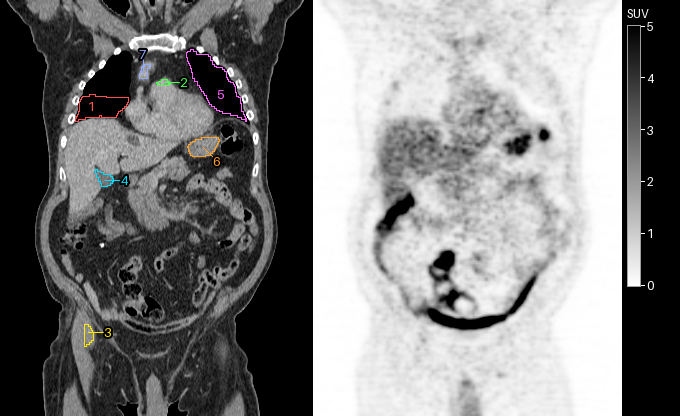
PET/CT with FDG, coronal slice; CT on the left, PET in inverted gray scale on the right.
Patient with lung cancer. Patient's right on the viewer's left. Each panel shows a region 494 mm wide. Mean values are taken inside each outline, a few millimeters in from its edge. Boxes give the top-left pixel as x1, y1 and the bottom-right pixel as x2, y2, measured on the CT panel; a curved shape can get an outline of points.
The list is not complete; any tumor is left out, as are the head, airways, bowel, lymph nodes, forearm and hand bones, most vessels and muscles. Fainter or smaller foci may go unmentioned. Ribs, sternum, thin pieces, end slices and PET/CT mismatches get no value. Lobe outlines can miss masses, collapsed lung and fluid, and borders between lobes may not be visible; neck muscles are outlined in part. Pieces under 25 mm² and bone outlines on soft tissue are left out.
The plane lies in the front part of the trunk.
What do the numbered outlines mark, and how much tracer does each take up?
1: right middle lobe, SUVmean 0.5
2: pulmonary artery
3: right iliopsoas
4: gallbladder, SUVmean 1.4
5: left upper lobe, SUVmean 0.5
6: stomach, SUVmean 4.1
7: aorta
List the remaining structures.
Liver: x1=65 y1=118 x2=177 y2=213; SUVmean 2.5
Right upper lobe: x1=84 y1=52 x2=130 y2=96; SUVmean 0.5
Pancreas: outline 174,156 182,157 189,171 188,173 182,179 166,177 165,170 152,175 150,186 155,195 155,213 147,221 147,224 139,222 136,212 129,203 129,191 138,186 141,176 160,165 162,159 165,157 170,159; SUVmean 1.8
Myocardium: x1=167 y1=92 x2=213 y2=136; SUVmean 1.8
Right atrium: x1=125 y1=97 x2=149 y2=132; SUVmean 1.5
Left ventricle: x1=178 y1=99 x2=207 y2=130; SUVmean 1.9
Right ventricle: x1=148 y1=84 x2=180 y2=140; SUVmean 1.9
Portal and splenic vein: x1=151 y1=171 x2=165 y2=185 and x1=121 y1=152 x2=127 y2=155
Sternum: x1=138 y1=34 x2=174 y2=50
Right ribs: x1=115 y1=49 x2=120 y2=53 and x1=98 y1=60 x2=104 y2=68 and x1=89 y1=71 x2=94 y2=78 and x1=79 y1=82 x2=84 y2=89 and x1=72 y1=97 x2=78 y2=104 and x1=68 y1=114 x2=74 y2=123 and x1=61 y1=137 x2=65 y2=147 and x1=60 y1=167 x2=65 y2=179
Left ribs: x1=180 y1=39 x2=184 y2=48 and x1=197 y1=47 x2=202 y2=53 and x1=213 y1=56 x2=217 y2=65 and x1=227 y1=67 x2=232 y2=76 and x1=235 y1=81 x2=240 y2=87 and x1=241 y1=96 x2=246 y2=102 and x1=246 y1=111 x2=252 y2=119 and x1=253 y1=133 x2=257 y2=143 and x1=253 y1=163 x2=257 y2=175
Focal uptake in the lower chest or upper abdomen, left of the midline, at x1=227 y1=129 x2=235 y2=140: peak above SUV 5, the top of the scale.
There is increased uptake outside the named organs at x1=120 y1=251 x2=140 y2=271 and x1=117 y1=266 x2=135 y2=280 (brightest of these: peak above SUV 5, the top of the scale). Uptake is also increased at x1=112 y1=275 x2=221 y2=329, x1=64 y1=193 x2=100 y2=229 and x1=126 y1=289 x2=148 y2=308 (brightest of these: peak above SUV 5, the top of the scale).